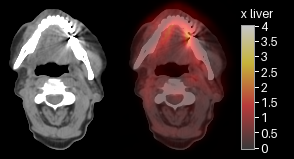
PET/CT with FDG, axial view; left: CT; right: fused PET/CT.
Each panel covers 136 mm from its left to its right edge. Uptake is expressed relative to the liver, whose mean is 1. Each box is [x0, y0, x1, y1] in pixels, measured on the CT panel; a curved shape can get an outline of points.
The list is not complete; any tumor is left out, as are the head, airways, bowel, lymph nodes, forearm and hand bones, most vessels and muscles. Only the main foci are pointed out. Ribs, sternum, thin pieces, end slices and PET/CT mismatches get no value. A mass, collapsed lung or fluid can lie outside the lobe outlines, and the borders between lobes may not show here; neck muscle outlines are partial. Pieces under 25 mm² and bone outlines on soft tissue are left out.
Level of the upper cervical spine.
Anatomy and uptake:
- Cervical vertebrae (parts of two levels): [50, 79, 58, 82] and [35, 82, 74, 103] and [62, 100, 70, 104] and [46, 102, 62, 108]
There is a focus of increased uptake at the level of the upper neck, over 4 cm in front of the spine (peak uptake 2.1 times the liver's mean), at [60, 24, 72, 47]. Focal uptake at the level of the upper neck, over 4 cm in front of the spine, near the midline, at [41, 22, 57, 43]: peak uptake 1.8 times the liver's mean.